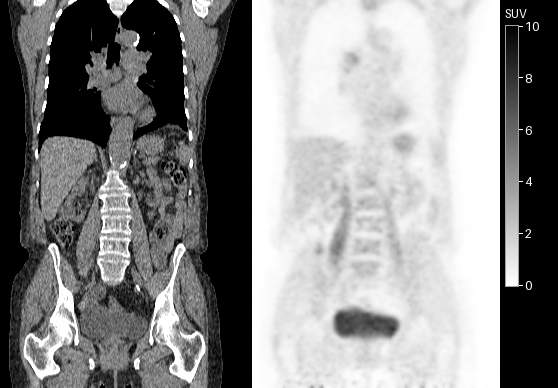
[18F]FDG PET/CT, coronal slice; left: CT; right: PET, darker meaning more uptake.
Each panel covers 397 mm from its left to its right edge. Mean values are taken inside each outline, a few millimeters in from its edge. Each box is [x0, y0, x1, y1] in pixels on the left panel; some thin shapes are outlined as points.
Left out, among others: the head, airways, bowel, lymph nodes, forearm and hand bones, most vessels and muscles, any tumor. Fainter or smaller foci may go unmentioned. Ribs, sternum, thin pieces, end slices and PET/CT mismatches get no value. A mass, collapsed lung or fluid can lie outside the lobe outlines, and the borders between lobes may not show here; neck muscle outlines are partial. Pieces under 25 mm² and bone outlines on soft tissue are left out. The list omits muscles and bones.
The plane lies in the middle of the trunk.
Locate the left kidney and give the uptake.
At [146, 169, 161, 207]; SUVmean 1.9, similar to the liver.
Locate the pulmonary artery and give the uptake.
At [91, 69, 118, 85] and [123, 52, 138, 70]; SUVmean 1.3, below the liver.
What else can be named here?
Left adrenal gland: [133, 156, 137, 164]
Liver: [40, 137, 94, 220]; SUVmean 1.9
Left iliac vein: [132, 268, 142, 286]
Myocardium: [138, 105, 153, 121]; SUVmean 2.8, above the liver
Left lower lobe: outline 179,109 183,109 181,111 185,128 178,123 165,123 133,138 137,129 150,124 156,119 157,112 158,118 171,120 172,114 178,112
Stomach: [136, 135, 164, 155]; SUVmean 2.8, above the liver
Aorta: [108, 120, 132, 166] and [121, 32, 136, 44]; SUVmean 1.4, below the liver
Urinary bladder: [80, 311, 146, 336]; peak SUV 8.0 in this picture
Right lower lobe: [38, 94, 108, 145]; SUVmean 0.4, well below the liver
Right adrenal gland: [89, 150, 96, 164]
Pancreas: [143, 156, 157, 164]
Left atrium: [103, 84, 138, 111]; SUVmean 1.4, below the liver
Right middle lobe: [44, 82, 98, 115]; SUVmean 0.3, well below the liver
Right upper lobe: [48, 0, 117, 93]; SUVmean 0.3, well below the liver
Right kidney: [62, 176, 86, 222]; SUVmean 1.8, similar to the liver
Spleen: [179, 141, 189, 164]; SUVmean 1.7, similar to the liver
Left upper lobe: [121, 0, 183, 119] and [182, 111, 185, 121]; SUVmean 0.4, well below the liver
Focal uptake in the right psoas, at [79, 232, 91, 256]: peak SUV 5.3 in this picture. Focal uptake in the chest, right of the midline, next to the right upper lobe, at [96, 52, 105, 63]: peak SUV 3.6 in this picture.